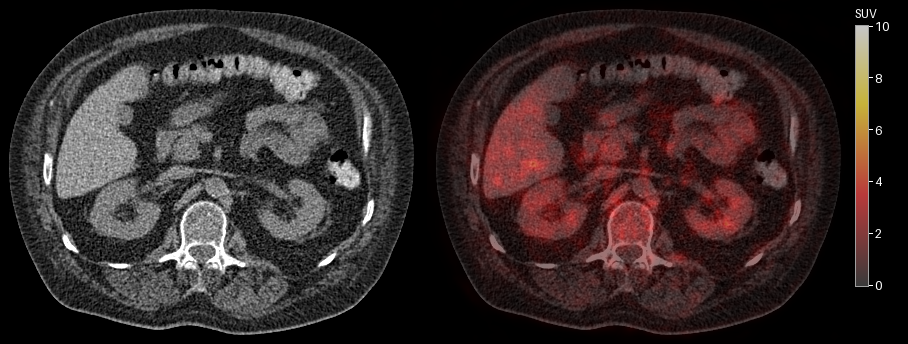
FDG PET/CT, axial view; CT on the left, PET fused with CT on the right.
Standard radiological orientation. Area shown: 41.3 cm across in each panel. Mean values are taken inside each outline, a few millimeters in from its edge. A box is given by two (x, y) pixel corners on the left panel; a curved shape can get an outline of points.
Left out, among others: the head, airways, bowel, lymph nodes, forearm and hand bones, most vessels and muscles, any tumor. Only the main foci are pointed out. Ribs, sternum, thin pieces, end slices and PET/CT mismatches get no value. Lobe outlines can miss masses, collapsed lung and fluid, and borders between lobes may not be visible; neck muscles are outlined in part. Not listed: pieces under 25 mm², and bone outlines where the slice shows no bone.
Abdominal level.
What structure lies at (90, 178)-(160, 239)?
Right kidney, mean SUV 2.1, similar to the liver.
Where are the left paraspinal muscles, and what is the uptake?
At (210, 268)-(281, 313); mean SUV 0.7.
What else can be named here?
Gallbladder: (118, 104)-(132, 123); mean SUV 0.6, well below the liver
Stomach with its contents: (173, 103)-(207, 125); mean SUV 1.3, below the liver
Vertebrae (parts of two levels): outline (198, 201) (217, 204) (223, 211) (226, 225) (221, 245) (225, 254) (243, 261) (243, 267) (230, 263) (222, 271) (215, 260) (208, 260) (216, 254) (211, 243) (190, 245) (187, 254) (194, 259) (185, 260) (178, 268) (175, 259) (159, 260) (181, 247) (182, 217) (188, 207) and (187, 263)-(194, 268); mean SUV 2.4
Left psoas muscle: (235, 234)-(241, 247)
Pancreas: (172, 124)-(203, 160); mean SUV 1.9, similar to the liver
Liver: (56, 66)-(144, 197); mean SUV 2.0
Right ribs: (44, 154)-(52, 182) and (62, 234)-(77, 251) and (108, 263)-(127, 267)
Right paraspinal muscles: (111, 268)-(189, 305); mean SUV 0.7
Aorta: (205, 177)-(227, 196); mean SUV 1.6, below the liver
Right psoas muscle: (165, 226)-(175, 243)
Left ribs: (364, 198)-(374, 223) and (319, 252)-(335, 265)
Left kidney: (259, 178)-(324, 239); mean SUV 2.3, above the liver
IVC: (168, 166)-(192, 179); mean SUV 2.1, similar to the liver